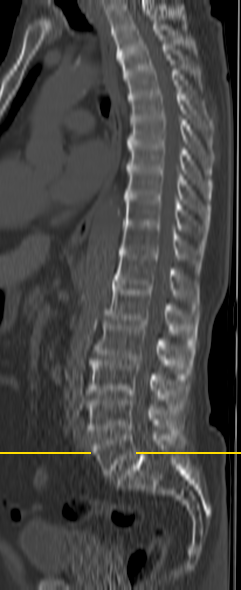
The yellow line on this side view shows where the following axial slice lies.
The slice is at L5.
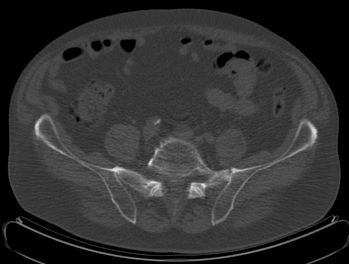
Axial CT, bone window.
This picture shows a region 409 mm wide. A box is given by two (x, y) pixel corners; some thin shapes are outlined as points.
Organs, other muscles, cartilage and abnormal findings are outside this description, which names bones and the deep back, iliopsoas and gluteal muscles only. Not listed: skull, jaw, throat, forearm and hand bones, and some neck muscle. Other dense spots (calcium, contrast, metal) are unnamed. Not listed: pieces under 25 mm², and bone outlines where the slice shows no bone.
| Structure | Location |
|---|---|
| L5 | (148, 138)-(212, 175) and (189, 193)-(200, 197) and (154, 193)-(161, 195) |
| left iliac bone | outline (303, 119) (308, 120) (316, 129) (313, 144) (250, 176) (235, 196) (226, 217) (212, 224) (212, 209) (231, 170) (266, 164) (282, 155) (293, 142) |
| right iliac bone | outline (44, 114) (49, 115) (61, 142) (75, 156) (97, 166) (116, 167) (118, 179) (135, 206) (134, 223) (120, 213) (105, 183) (96, 172) (54, 150) (37, 137) (34, 126) |
| sacrum | (117, 167)-(161, 195) and (190, 170)-(229, 194) |
| left paraspinal muscles | (180, 203)-(208, 231) |
| right paraspinal muscles | (138, 201)-(169, 230) |
| left gluteus maximus | (232, 198)-(272, 225) |
| right gluteus maximus | (75, 191)-(115, 225) |
| left gluteus medius | outline (306, 150) (311, 152) (311, 160) (297, 179) (257, 198) (241, 200) (242, 192) (256, 176) |
| right gluteus medius | outline (40, 147) (48, 148) (96, 177) (103, 184) (106, 195) (101, 196) (53, 175) (39, 156) |
| left iliopsoas muscle | (215, 126)-(295, 166) |
| right psoas muscle | (106, 125)-(138, 158) |
| right iliacus muscle | outline (70, 146) (87, 154) (98, 153) (108, 158) (111, 164) (102, 165) (89, 161) (79, 156) |